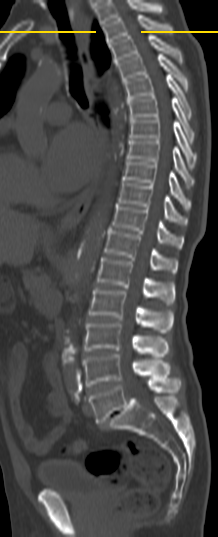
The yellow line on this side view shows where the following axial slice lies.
Level: T2.
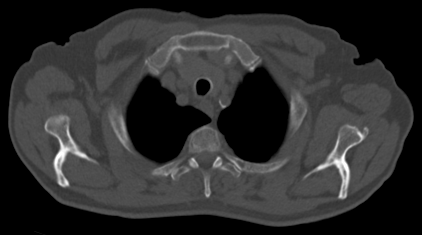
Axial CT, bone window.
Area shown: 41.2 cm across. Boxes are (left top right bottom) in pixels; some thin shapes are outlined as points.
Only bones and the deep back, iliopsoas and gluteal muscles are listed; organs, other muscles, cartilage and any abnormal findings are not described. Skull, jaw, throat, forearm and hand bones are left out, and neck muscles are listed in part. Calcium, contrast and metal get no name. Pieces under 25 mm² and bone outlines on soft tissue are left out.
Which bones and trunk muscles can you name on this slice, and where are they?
| Structure | Location |
|---|---|
| T2 vertebra | (189 126 219 152) and (203 172 210 196) |
| part of T3 | (213 156 239 175) and (171 166 188 179) and (188 158 198 166) |
| left 1st rib | (242 46 266 71) |
| left 2nd rib | (289 95 305 132) |
| left 3rd rib | outline 222,152 244,163 245,161 270,164 287,160 270,171 246,171 241,170 |
| right 1st rib | (145 48 164 74) |
| right 2nd rib | outline 111,107 116,110 117,115 122,116 131,152 123,145 112,126 109,119 |
| right 3rd rib | (153 161 180 175) |
| sternum | (174 30 231 52) |
| left clavicle | (224 54 232 63) |
| right clavicle | (174 53 182 62) |
| left scapula | outline 345,124 366,127 368,132 345,154 350,181 346,196 341,199 338,198 341,179 334,168 310,173 334,147 338,130 |
| right scapula | outline 53,113 62,113 69,118 70,135 87,156 97,162 68,158 62,166 69,183 66,187 57,182 52,166 59,143 44,127 46,119 |
| left deep back muscles | (213 172 241 196) |
| right deep back muscles | (173 172 201 196) |